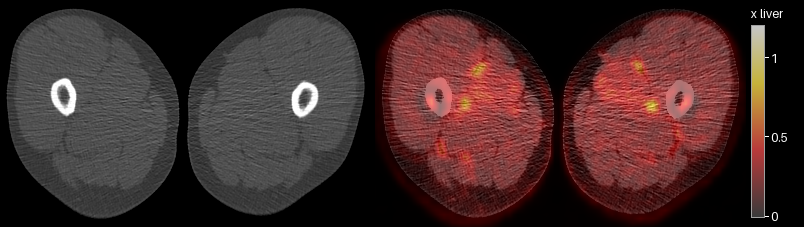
18F-FDG PET/CT, axial view (bone window); CT on the left, PET fused with CT on the right.
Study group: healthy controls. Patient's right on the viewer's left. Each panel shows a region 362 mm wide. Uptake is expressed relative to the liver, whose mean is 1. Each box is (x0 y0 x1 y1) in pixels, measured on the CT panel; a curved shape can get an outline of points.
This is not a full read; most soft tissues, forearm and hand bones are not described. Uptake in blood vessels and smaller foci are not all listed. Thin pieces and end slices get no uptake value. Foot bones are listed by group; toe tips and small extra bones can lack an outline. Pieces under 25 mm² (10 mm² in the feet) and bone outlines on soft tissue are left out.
Thigh level.
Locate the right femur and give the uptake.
At (50 77 77 116); mean uptake 0.3 times the liver's.
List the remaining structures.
Left femur: (290 80 318 118); mean uptake 0.3 times the liver's